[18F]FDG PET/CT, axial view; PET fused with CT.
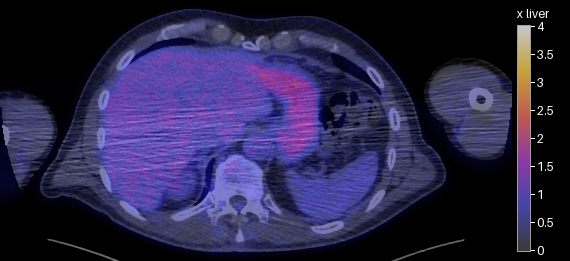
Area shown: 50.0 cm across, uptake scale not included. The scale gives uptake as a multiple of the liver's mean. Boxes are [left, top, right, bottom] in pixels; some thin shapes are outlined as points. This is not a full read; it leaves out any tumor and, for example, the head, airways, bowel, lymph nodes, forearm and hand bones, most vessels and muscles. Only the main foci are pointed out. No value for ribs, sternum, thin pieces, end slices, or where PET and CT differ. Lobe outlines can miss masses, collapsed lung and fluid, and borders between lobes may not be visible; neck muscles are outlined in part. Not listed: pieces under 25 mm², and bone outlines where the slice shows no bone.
Level of the lung bases and upper abdomen.
[{"structure": "right adrenal gland", "location": "[193, 156, 201, 161]"}, {"structure": "right kidney", "location": "[175, 181, 189, 195]"}, {"structure": "liver", "location": "[106, 46, 274, 209]", "uptake": "mean uptake on this slice 1.0 times the whole liver's mean"}, {"structure": "right lower lobe", "location": "[201, 179, 209, 198]"}, {"structure": "right middle lobe", "location": "[144, 40, 194, 52]"}, {"structure": "left upper lobe", "location": "outline 335,55 341,56 363,70 374,85 339,68 336,65"}, {"structure": "spleen", "location": "[282, 153, 377, 217]", "uptake": "mean uptake 0.8 times the liver's"}, {"structure": "stomach", "location": "[265, 63, 320, 164]", "uptake": "mean uptake 1.4 times the liver's"}, {"structure": "aorta", "location": "[242, 136, 271, 160]", "uptake": "mean uptake 0.9 times the liver's"}, {"structure": "inferior vena cava", "location": "[196, 135, 221, 149]", "uptake": "mean uptake 0.9 times the liver's"}, {"structure": "left deep back muscles", "location": "[244, 219, 303, 241]", "uptake": "mean uptake 0.3 times the liver's"}, {"structure": "right deep back muscles", "location": "[172, 216, 233, 241]", "uptake": "mean uptake 0.3 times the liver's"}, {"structure": "left humerus", "location": "[469, 88, 492, 110]", "uptake": "mean uptake 0.3 times the liver's"}, {"structure": "sternum", "location": "[243, 42, 258, 49]"}, {"structure": "vertebrae (parts of two levels)", "location": "[208, 156, 268, 223] and [237, 231, 242, 241]", "uptake": "mean uptake 0.8 times the liver's"}, {"structure": "right ribs", "location": "[161, 30, 166, 38] and [118, 51, 133, 69] and [100, 90, 108, 107] and [98, 128, 103, 147] and [100, 168, 110, 190] and outline 209,193 213,198 209,207 180,220 172,218 174,214 198,205 and [120, 202, 143, 218]"}, {"structure": "left ribs", "location": "[366, 67, 382, 87] and [389, 108, 399, 129] and [388, 148, 394, 167] and [366, 190, 384, 210] and [263, 195, 280, 213] and [312, 222, 342, 232]"}]